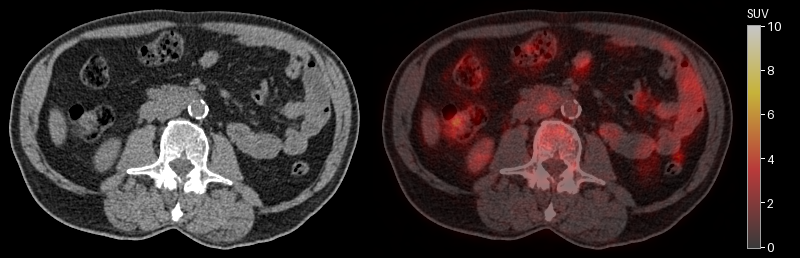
FDG PET/CT, axial slice; left: CT; right: fused PET/CT.
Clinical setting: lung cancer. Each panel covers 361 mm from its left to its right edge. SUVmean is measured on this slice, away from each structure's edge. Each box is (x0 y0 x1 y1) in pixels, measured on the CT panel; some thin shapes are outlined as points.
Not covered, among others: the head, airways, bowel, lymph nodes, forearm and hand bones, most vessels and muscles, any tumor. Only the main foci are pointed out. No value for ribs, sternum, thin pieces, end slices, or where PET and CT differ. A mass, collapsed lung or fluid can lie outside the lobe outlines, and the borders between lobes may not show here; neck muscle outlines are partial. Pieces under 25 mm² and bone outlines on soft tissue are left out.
The slice passes through the abdomen.
Right kidney (94 139 120 171): SUVmean 2.2. The liver is at (48 110 66 144). Aorta, (188 99 207 118), SUVmean 1.5. Inferior vena cava at (167 108 180 117). The left deep back muscles are at (185 187 250 234), SUVmean 0.5. The right deep back muscles are at (108 178 170 227), SUVmean 0.6. Left psoas (211 135 240 177): SUVmean 0.7. Right psoas, (119 127 155 166), SUVmean 0.7. The vertebrae (parts of two levels) are at outline 171,121 188,121 204,132 208,144 205,166 209,172 230,181 230,185 211,180 205,184 205,191 200,192 197,181 188,175 195,166 185,157 168,161 168,168 176,175 165,175 159,186 155,185 151,175 129,174 129,169 151,166 159,160 163,130 and (165 176 174 188) and (185 180 197 191) and (172 206 181 220), SUVmean 2.2.
Further areas of uptake in the abdomen or pelvis: (79 118 86 125); peak SUV 4.6 in this picture.